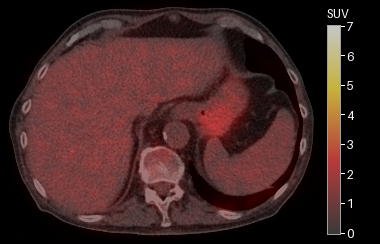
FDG PET/CT, axial view; fused image.
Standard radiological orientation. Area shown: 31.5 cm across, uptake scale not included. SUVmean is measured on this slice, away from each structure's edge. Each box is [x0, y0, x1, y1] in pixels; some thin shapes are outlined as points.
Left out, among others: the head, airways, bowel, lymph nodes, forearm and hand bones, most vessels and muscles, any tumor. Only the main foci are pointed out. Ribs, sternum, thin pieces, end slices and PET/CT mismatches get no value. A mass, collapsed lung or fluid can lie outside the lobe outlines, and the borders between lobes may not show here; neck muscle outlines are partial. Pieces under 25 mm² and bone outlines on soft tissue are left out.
Lower chest and upper abdomen.
Structures:
- Liver: [27, 36, 222, 212]; SUVmean about 1.2
- Left lower lobe: outline 192,170 209,189 230,198 252,197 266,190 275,190 252,206 238,208 236,200 234,207 230,205 232,209 224,208 210,203 198,192 and [275, 76, 299, 111] and [275, 152, 297, 186] and [298, 129, 300, 145]
- Left upper lobe: [246, 39, 288, 77]; SUVmean about 0.2, well below the liver
- Spleen: [203, 109, 294, 195]; SUVmean about 1.1, similar to the liver
- Stomach: [186, 78, 250, 137]; SUVmean about 1.8, above the liver
- Aorta: [163, 121, 189, 148]; SUVmean about 0.9, below the liver
- Inferior vena cava: [134, 110, 142, 115]
- Left deep back muscles: [170, 203, 216, 223]; SUVmean about 0.5
- Right deep back muscles: [115, 203, 157, 223]; SUVmean about 0.5
- Vertebrae (parts of two levels): [140, 147, 183, 194] and [144, 186, 154, 200] and outline 174,195 179,195 179,199 170,200 166,206 169,225 161,225 163,213 156,203 146,202 147,198 157,196 163,201; SUVmean about 1.2
- Right ribs: [38, 64, 48, 77] and [23, 99, 29, 112] and [21, 132, 26, 146] and [33, 179, 45, 195] and [78, 215, 100, 220]
- Left ribs: [287, 69, 297, 83] and [300, 104, 306, 117] and [300, 138, 305, 154] and [275, 183, 286, 197] and [220, 210, 240, 219]